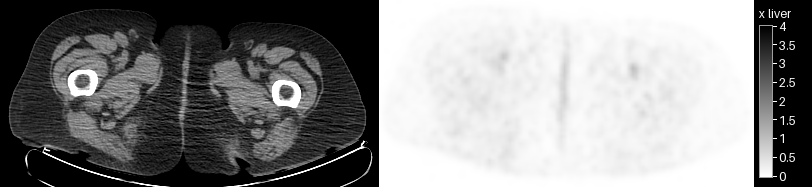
18F-FDG PET/CT, axial view; CT on the left, PET in inverted gray scale on the right.
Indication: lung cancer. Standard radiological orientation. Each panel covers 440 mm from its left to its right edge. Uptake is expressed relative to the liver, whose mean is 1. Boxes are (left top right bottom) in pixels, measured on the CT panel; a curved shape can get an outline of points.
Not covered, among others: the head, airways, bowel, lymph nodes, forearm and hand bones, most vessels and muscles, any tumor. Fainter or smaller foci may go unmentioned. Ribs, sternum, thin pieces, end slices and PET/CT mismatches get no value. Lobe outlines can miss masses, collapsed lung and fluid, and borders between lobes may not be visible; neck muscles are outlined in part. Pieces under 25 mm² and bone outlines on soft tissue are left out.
Upper thighs.
The left gluteus maximus is at (256 120 295 157), mean uptake 0.2 times the liver's. Right gluteus maximus, (66 112 127 157), mean uptake 0.3 times the liver's. Left femur (272 80 300 107): mean uptake 0.3 times the liver's. The right femur is at (67 69 97 95), mean uptake 0.4 times the liver's.